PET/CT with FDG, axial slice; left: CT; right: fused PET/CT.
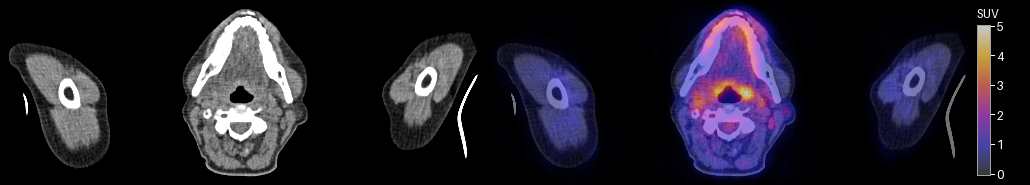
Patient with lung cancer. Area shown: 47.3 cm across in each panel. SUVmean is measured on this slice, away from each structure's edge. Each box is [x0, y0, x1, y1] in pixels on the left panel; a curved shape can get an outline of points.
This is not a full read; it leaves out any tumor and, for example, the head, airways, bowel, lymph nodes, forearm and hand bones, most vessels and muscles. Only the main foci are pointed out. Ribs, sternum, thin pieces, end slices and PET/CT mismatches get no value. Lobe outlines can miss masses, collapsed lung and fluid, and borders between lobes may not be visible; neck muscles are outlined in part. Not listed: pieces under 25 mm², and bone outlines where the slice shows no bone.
Level of the upper cervical spine.
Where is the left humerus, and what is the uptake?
At [415, 67, 436, 95]; SUVmean 0.6.
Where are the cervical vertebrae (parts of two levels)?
At [215, 109, 266, 140] and [253, 127, 261, 133].
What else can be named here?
Right humerus: [58, 78, 80, 108]; SUVmean 0.7
A focus of increased uptake lies at the level of the upper neck, left of the midline, in front of the spine, at [248, 86, 265, 99]; peak above SUV 5, the top of the scale. A focus of increased uptake lies at the level of the upper neck, near the midline, in front of the spine, at [225, 82, 245, 96]; peak SUV 4.3 in this picture. There is a focus of increased uptake at the level of the upper neck, over 4 cm in front of the spine (peak SUV 3.3 in this picture), at [253, 30, 259, 35].